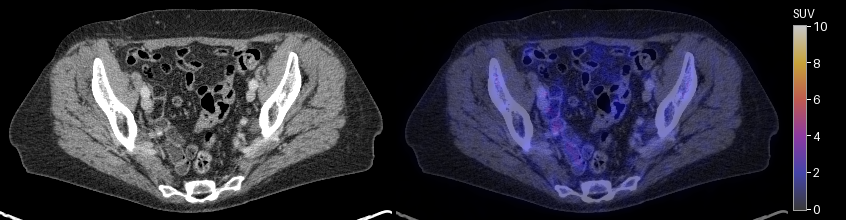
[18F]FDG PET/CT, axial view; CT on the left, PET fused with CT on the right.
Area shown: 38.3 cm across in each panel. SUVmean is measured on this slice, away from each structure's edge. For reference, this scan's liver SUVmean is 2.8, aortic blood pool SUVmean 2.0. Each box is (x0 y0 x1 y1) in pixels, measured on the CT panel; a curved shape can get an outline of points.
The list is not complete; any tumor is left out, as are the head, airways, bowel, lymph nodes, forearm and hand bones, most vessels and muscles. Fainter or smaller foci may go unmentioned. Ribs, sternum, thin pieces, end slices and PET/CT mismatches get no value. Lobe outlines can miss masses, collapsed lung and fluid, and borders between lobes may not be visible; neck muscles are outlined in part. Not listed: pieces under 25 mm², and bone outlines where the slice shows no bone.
Pelvic level.
| Structure | Location | Uptake |
|---|---|---|
| left iliac artery | (248 80 256 88) | - |
| right iliac artery | (140 86 149 97) | - |
| left iliac vein | (247 89 255 102) | - |
| right iliac vein | (142 97 152 111) | - |
| left gluteus maximus | outline 334,120 340,121 340,134 332,145 290,163 266,179 248,182 260,164 291,141 | SUVmean 0.6 |
| right gluteus maximus | outline 56,123 73,127 94,143 106,147 111,154 149,178 158,194 147,193 71,154 57,140 54,133 | SUVmean 0.6 |
| left gluteus medius | (287 49 341 134) | SUVmean 0.7 |
| right gluteus medius | outline 67,57 76,58 72,75 76,97 104,127 112,142 99,139 82,126 65,122 54,113 54,72 60,61 | SUVmean 0.7 |
| left gluteus minimus | (288 50 315 113) | SUVmean 0.7 |
| right gluteus minimus | outline 83,54 90,61 90,91 106,122 91,111 77,86 77,63 | SUVmean 0.6 |
| left iliopsoas | (256 37 296 97) | SUVmean 0.8 |
| right iliopsoas | (96 44 139 106) | SUVmean 0.8 |
| left ilium | (259 52 301 142) | SUVmean 1.7 |
| right ilium | outline 96,57 101,60 113,96 129,110 135,121 138,148 133,153 119,142 107,114 94,97 91,84 | SUVmean 1.4 |
| sacrum | (159 175 243 202) | SUVmean 1.3 |